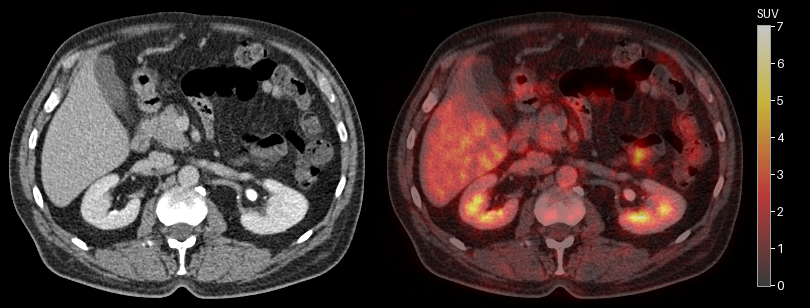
[18F]FDG PET/CT, axial slice; CT on the left, PET fused with CT on the right.
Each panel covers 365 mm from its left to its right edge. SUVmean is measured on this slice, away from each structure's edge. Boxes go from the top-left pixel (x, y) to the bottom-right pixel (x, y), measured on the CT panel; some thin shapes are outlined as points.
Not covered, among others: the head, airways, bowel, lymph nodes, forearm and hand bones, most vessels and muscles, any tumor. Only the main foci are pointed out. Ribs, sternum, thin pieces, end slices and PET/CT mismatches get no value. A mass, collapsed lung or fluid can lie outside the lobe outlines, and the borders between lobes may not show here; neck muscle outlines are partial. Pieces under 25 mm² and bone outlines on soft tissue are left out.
Abdominal level.
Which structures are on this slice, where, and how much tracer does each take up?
Gallbladder, (93, 55) to (126, 110), SUVmean 0.7. Left kidney, (241, 179) to (307, 233), SUVmean 2.5. Right kidney, (80, 174) to (140, 228), SUVmean 3.0. Liver, (40, 59) to (129, 205), SUVmean 2.2. The pancreas is at (148, 105) to (187, 148), SUVmean 1.4. Stomach: (134, 74) to (152, 88). Aorta, (177, 165) to (198, 185), SUVmean 1.8. Inferior vena cava (148, 151) to (172, 168): SUVmean 1.4. Left deep back muscles (188, 245) to (261, 281): SUVmean 0.7. Right deep back muscles (100, 249) to (175, 279): SUVmean 0.8. Left psoas, (208, 205) to (224, 233), SUVmean 0.9. Right psoas, (139, 202) to (153, 235), SUVmean 0.7. Vertebra at (157, 199) to (205, 224) and outline (192, 237) (194, 242) (191, 246) (185, 248) (184, 256) (182, 257) (184, 273) (178, 273) (180, 269) (180, 254) (176, 247) (169, 246) (168, 240) (176, 240) (182, 243). Right ribs at (45, 92) to (58, 111) and (30, 129) to (36, 147) and (33, 186) to (41, 205) and (71, 239) to (87, 248). Left ribs at (338, 122) to (346, 139) and (336, 177) to (344, 196) and (298, 229) to (312, 241).
Increased uptake in or close to the left kidney lies at (251, 211) to (270, 221) and (282, 206) to (290, 213); highest among them: peak SUV 6.5 in this picture. On PET there is increased uptake at (89, 196) to (103, 213) and (102, 214) to (114, 220), in or next to the right kidney (brightest of these: peak SUV 5.3 in this picture).
There is increased uptake outside the named organs at (258, 150) to (263, 161) (peak SUV 4.6 in this picture).